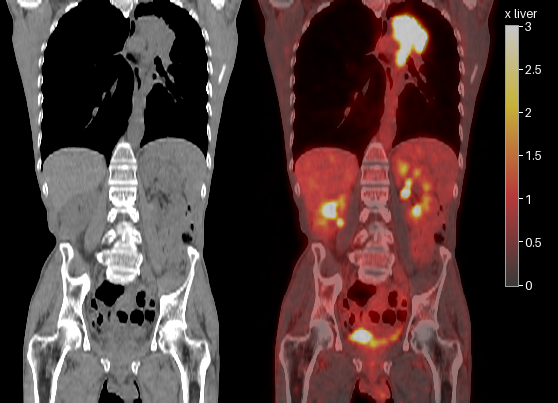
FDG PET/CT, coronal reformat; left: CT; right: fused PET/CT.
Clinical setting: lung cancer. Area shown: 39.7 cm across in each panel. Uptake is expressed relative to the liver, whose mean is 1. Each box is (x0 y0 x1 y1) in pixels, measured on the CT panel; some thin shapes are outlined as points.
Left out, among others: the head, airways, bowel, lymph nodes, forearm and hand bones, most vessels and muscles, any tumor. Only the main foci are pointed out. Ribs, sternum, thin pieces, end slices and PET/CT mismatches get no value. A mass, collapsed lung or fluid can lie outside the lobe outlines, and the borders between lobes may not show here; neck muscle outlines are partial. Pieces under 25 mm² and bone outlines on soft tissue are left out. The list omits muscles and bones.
The plane lies in the middle of the trunk.
| Structure | Location | Uptake |
|---|---|---|
| left kidney | outline 147,156 150,156 151,159 159,159 162,162 162,165 165,166 166,174 177,184 182,197 182,208 179,215 173,221 167,221 166,224 160,224 157,221 154,203 156,203 157,212 167,212 173,205 171,187 164,183 160,174 154,174 152,180 145,180 143,162 | mean uptake 1.4 times the liver's |
| right kidney | outline 73,197 83,197 83,199 75,206 75,208 72,208 71,211 68,212 69,221 67,224 67,212 65,211 65,206 73,199 | mean uptake 2.0 times the liver's |
| liver | (43 150 105 208) | mean uptake on this slice 1.0 times the whole liver's mean |
| left lower lobe | (141 47 207 155) and (158 69 166 77) | mean uptake 0.2 times the liver's |
| right lower lobe | (41 59 133 165) | mean uptake 0.2 times the liver's |
| left upper lobe | outline 154,0 168,0 169,3 178,6 179,9 184,9 185,12 188,12 188,15 196,22 202,34 205,55 202,52 194,52 193,49 186,49 185,46 179,46 176,49 178,31 172,24 170,15 166,18 165,15 161,15 160,11 156,11 153,8 152,11 142,11 141,15 137,15 136,18 137,6 141,6 142,3 143,6 147,6 148,3 153,3 | mean uptake 0.2 times the liver's |
| right upper lobe | (43 0 129 102) | mean uptake 0.1 times the liver's |
| spleen | (171 144 204 202) and (150 153 166 158) | mean uptake 0.8 times the liver's |
| stomach | (149 141 174 158) | mean uptake 1.0 times the liver's |
| aorta | (127 109 144 143) and (130 37 144 52) | mean uptake 0.8 times the liver's |
| left iliac vein | (141 266 155 293) | mean uptake 0.8 times the liver's |
On PET there is increased uptake at (149 178 158 199), (150 166 152 171) and (160 206 168 215), in or next to the left kidney (highest among them: peak over 3 x liver, where the scale ends). Increased uptake in or close to the right kidney lies at (70 203 85 218); peak over 3 x liver, where the scale ends.
Increased uptake in the chest, left of the midline, next to the left upper lobe covers (139 12 176 68) (peak over 3 x liver, where the scale ends).
Further areas of uptake in the abdomen or pelvis: (99 328 123 346) and (85 219 90 224); highest among them: peak over 3 x liver, where the scale ends.